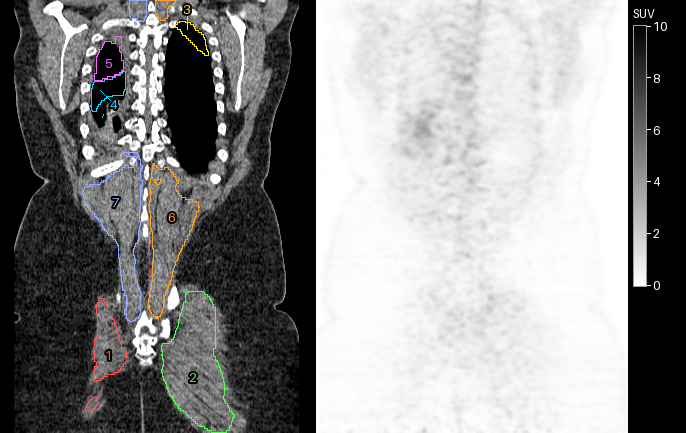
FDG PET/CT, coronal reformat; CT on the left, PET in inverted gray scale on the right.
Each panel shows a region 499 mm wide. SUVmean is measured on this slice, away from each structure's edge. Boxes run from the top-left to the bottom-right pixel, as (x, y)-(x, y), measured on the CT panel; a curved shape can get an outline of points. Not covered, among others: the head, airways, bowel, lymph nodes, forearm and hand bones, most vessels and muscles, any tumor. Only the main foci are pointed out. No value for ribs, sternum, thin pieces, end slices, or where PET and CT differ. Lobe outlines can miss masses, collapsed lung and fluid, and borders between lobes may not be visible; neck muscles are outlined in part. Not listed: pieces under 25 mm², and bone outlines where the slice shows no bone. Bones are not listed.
The plane lies in the back part of the trunk.
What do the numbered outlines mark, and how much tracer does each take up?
1: right gluteus maximus, SUVmean about 0.6
2: left gluteus maximus, SUVmean about 0.7
3: left upper lobe, SUVmean about 0.5
4: right lower lobe, SUVmean about 0.8
5: right upper lobe, SUVmean about 0.7
6: left deep back muscles, SUVmean about 0.8
7: right deep back muscles, SUVmean about 0.9
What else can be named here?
Left lower lobe: (164, 28)-(217, 170); SUVmean about 0.6